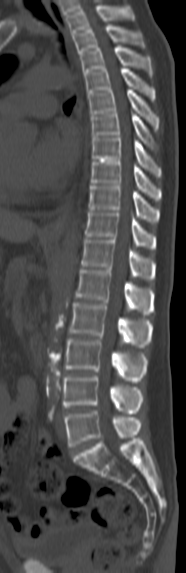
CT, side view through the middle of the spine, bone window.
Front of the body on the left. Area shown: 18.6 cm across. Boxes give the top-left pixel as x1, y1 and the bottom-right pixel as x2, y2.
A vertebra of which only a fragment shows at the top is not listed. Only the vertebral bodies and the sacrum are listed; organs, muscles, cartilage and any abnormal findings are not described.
Vertebral bodies, top to bottom:
- T1: x1=60 y1=0 x2=77 y2=11 (only partly shown)
- T2: x1=67 y1=12 x2=88 y2=29
- T3: x1=74 y1=32 x2=95 y2=50
- T4: x1=81 y1=51 x2=103 y2=71
- T5: x1=85 y1=71 x2=109 y2=91
- T6: x1=89 y1=93 x2=114 y2=113
- T7: x1=92 y1=114 x2=117 y2=134
- T8: x1=92 y1=138 x2=119 y2=160
- T9: x1=92 y1=162 x2=119 y2=182
- T10: x1=90 y1=187 x2=119 y2=208
- T11: x1=87 y1=213 x2=117 y2=236
- T12: x1=82 y1=240 x2=114 y2=266
- L1: x1=76 y1=270 x2=111 y2=299
- L2: x1=70 y1=303 x2=106 y2=335
- L3: x1=67 y1=339 x2=100 y2=368
- L4: x1=63 y1=378 x2=97 y2=405
- L5: x1=66 y1=412 x2=100 y2=444
- Sacrum and coccyx: x1=72 y1=441 x2=166 y2=563